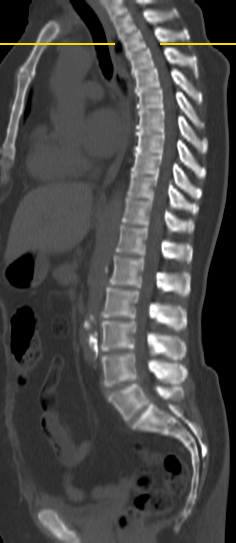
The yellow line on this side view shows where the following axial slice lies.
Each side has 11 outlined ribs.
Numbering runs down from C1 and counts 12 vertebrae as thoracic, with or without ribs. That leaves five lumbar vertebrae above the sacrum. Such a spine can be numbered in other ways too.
Level: T3.
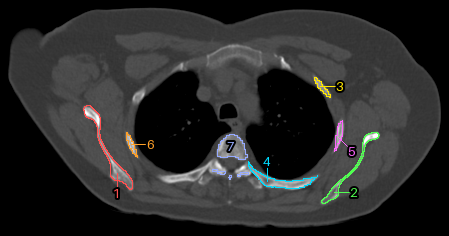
Axial CT, bone window.
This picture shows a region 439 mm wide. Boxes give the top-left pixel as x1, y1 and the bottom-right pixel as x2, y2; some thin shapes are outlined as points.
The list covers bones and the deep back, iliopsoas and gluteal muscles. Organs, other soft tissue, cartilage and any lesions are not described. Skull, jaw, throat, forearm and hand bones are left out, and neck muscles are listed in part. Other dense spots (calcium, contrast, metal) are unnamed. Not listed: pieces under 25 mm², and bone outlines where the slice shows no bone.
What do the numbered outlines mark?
1: right scapula
2: left scapula
3: left 2nd rib
4: left 4th rib
5: left 3rd rib
6: right 3rd rib
7: T3 vertebra
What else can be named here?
Part of T4: x1=249 y1=177 x2=260 y2=188 and x1=198 y1=175 x2=210 y2=184 and x1=209 y1=161 x2=225 y2=173 and x1=235 y1=166 x2=250 y2=174
Left 1st rib: x1=280 y1=57 x2=290 y2=70
Right 1st rib: x1=171 y1=63 x2=185 y2=73
Right 2nd rib: x1=132 y1=88 x2=143 y2=103
Right 4th rib: outline 213,158 212,164 196,180 166,182 158,177 196,170
Sternum: x1=206 y1=44 x2=261 y2=66
Left deep back muscles: x1=232 y1=180 x2=262 y2=202
Right deep back muscles: x1=192 y1=178 x2=224 y2=200